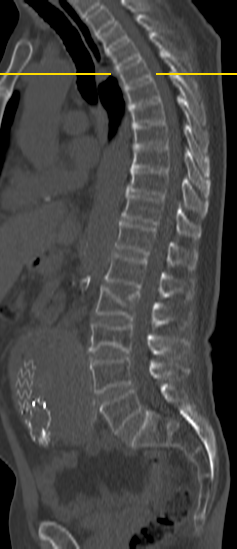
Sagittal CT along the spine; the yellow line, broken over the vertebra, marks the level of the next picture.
Level: T5.
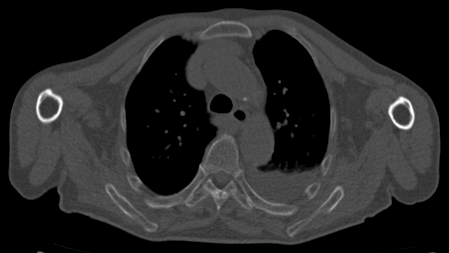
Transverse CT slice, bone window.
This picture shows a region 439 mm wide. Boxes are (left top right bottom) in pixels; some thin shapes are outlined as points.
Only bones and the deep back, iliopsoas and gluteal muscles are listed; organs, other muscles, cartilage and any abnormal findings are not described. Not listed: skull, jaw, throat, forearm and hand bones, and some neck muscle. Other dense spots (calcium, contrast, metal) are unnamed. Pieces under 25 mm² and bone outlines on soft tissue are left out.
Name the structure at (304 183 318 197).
Left 5th rib.
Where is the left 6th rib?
Outline 240,170 260,197 271,203 294,207 294,210 289,214 276,214 253,205 235,177.
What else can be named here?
Left scapula: outline 338,185 342,187 343,195 336,205 330,211 320,212 290,235 288,228 308,218
Left 2nd rib: (293 34 316 64)
Right 4th rib: (121 149 129 164)
Left humerus: (388 96 414 130)
Right humerus: (35 88 62 124)
Right 3rd rib: (120 110 125 130)
Right 2nd rib: (139 38 163 70)
Right scapula: outline 107,183 111,183 136,210 146,215 149,222 158,224 158,231 147,230 139,220 127,215 106,191
Part of T6: outline 207,179 211,179 219,190 232,181 237,191 251,204 251,208 244,208 232,194 222,194 220,191 209,192 194,205 185,205
T5 vertebra: (204 135 238 175) and (212 193 226 208)
Left deep back muscles: (224 201 252 220)
Left 4th rib: (321 155 330 173)
Right 6th rib: outline 200,166 205,175 188,199 168,207 153,207 145,201 182,191 196,177
Left 3rd rib: (330 110 335 133)
Sternum: (200 21 251 38)
Right deep back muscles: (187 198 214 217)
Right 5th rib: (128 175 141 191)